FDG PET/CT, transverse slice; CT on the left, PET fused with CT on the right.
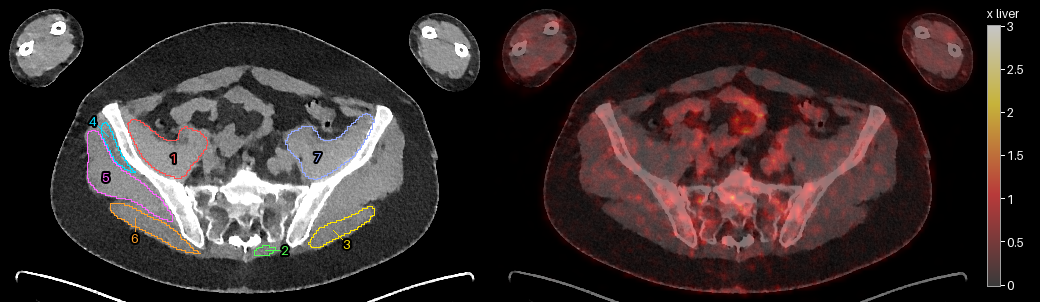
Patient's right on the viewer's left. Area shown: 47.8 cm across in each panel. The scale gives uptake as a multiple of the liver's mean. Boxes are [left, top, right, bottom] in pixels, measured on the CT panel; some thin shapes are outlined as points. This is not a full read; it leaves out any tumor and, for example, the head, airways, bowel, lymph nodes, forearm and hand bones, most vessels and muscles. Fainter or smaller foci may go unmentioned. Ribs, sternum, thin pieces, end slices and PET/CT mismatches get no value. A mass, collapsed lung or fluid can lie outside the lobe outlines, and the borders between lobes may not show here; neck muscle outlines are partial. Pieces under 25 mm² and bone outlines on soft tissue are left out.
The slice passes through the pelvis.
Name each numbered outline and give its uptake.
1: right iliopsoas, mean uptake 0.3 times the liver's
2: left deep back muscles
3: left gluteus maximus, mean uptake 0.2 times the liver's
4: right gluteus minimus, mean uptake 0.4 times the liver's
5: right gluteus medius, mean uptake 0.3 times the liver's
6: right gluteus maximus, mean uptake 0.2 times the liver's
7: left iliopsoas, mean uptake 0.3 times the liver's
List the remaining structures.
Left iliac artery: [281, 135, 287, 141]
Right iliac artery: [201, 130, 209, 139]
Left iliac vein: [270, 151, 295, 170]; mean uptake 0.9 times the liver's
Right iliac vein: [201, 143, 213, 161]
Right deep back muscles: [211, 243, 240, 258]; mean uptake 0.3 times the liver's
Left gluteus medius: outline 391,134 397,134 401,139 400,179 394,189 347,205 329,222 319,226 319,214 339,185 374,162; mean uptake 0.2 times the liver's
Left gluteus minimus: [376, 139, 384, 153]
Left ilium: outline 378,106 390,109 391,120 380,133 370,157 331,190 317,211 307,238 291,246 286,241 288,231 306,188 324,181 355,157 365,143; mean uptake 0.6 times the liver's
Right ilium: outline 111,102 116,102 133,148 142,160 185,188 191,212 201,230 201,246 183,237 173,211 159,190 123,157 113,125 102,112 103,107; mean uptake 0.5 times the liver's
Sacrum: [186, 172, 305, 244] and [228, 236, 262, 255]; mean uptake 0.6 times the liver's